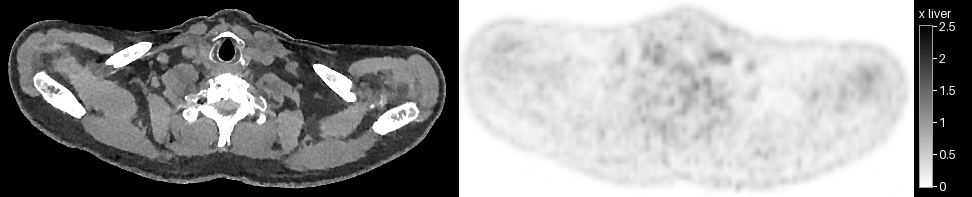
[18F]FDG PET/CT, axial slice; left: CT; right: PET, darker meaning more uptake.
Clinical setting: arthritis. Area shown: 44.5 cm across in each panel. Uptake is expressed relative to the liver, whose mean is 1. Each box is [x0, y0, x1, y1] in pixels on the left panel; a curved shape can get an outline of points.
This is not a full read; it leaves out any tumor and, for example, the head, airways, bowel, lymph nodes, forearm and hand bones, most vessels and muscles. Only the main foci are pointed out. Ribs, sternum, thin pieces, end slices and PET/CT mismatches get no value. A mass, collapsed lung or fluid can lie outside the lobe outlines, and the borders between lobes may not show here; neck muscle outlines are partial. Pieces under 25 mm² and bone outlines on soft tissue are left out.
Lower neck and top of the chest.
[{"structure": "left thyroid lobe", "location": "[246, 51, 250, 59]"}, {"structure": "right thyroid lobe", "location": "[200, 44, 209, 58]"}, {"structure": "left deep back muscles", "location": "[232, 123, 263, 153]", "uptake": "mean uptake 0.5 times the liver's"}, {"structure": "right deep back muscles", "location": "[184, 120, 215, 148]", "uptake": "mean uptake 0.5 times the liver's"}, {"structure": "left clavicle", "location": "outline 312,60 342,74 351,83 352,91 367,88 365,95 349,101 316,72 and [369, 97, 382, 106]", "uptake": "mean uptake 0.1 times the liver's"}, {"structure": "right clavicle", "location": "[107, 40, 153, 66]", "uptake": "mean uptake 0.1 times the liver's"}, {"structure": "left scapula", "location": "[371, 102, 417, 136]", "uptake": "mean uptake 0.2 times the liver's"}, {"structure": "right scapula", "location": "outline 41,65 53,82 75,97 86,111 87,119 77,119 44,98 36,84", "uptake": "mean uptake 0.3 times the liver's"}, {"structure": "vertebrae (parts of three levels)", "location": "[217, 76, 227, 79] and outline 210,80 219,87 223,80 230,80 236,87 245,83 248,93 265,100 264,109 259,109 252,98 211,101 205,93 192,101 185,98 209,90 and [182, 107, 213, 122] and [203, 111, 224, 145] and [228, 111, 245, 132] and [249, 111, 267, 125]", "uptake": "mean uptake 0.6 times the liver's"}]